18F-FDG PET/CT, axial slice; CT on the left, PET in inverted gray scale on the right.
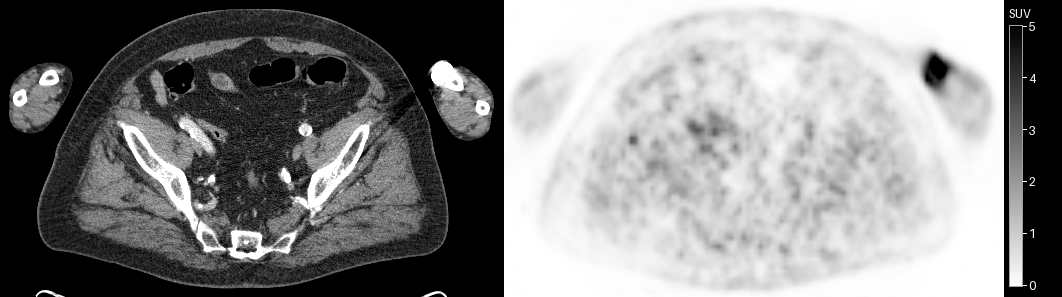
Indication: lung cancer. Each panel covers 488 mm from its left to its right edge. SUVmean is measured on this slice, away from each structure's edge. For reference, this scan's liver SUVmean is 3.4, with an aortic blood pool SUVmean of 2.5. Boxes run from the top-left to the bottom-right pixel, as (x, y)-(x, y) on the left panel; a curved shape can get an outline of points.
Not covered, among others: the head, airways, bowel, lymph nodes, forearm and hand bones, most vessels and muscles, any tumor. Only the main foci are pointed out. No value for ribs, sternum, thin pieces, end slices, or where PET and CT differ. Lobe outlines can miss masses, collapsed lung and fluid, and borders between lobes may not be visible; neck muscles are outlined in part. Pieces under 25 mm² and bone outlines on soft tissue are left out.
The slice passes through the pelvis.
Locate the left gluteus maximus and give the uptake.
At (291, 212)-(415, 263); SUVmean about 0.7.
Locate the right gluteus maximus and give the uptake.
At (77, 209)-(202, 265); SUVmean about 0.7.
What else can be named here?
Left ilium: outline (369, 120) (372, 123) (355, 165) (311, 214) (302, 203) (311, 176) (335, 160) (354, 130); SUVmean about 1.4
Left gluteus medius: (326, 135)-(415, 212); SUVmean about 1.1
Sacrum: (229, 229)-(296, 259) and (197, 221)-(224, 251); SUVmean about 1.2
Right iliac artery: outline (182, 118) (187, 118) (201, 130) (210, 141) (213, 152) (206, 151) (199, 140) (180, 126)
Right iliopsoas: (120, 112)-(191, 166); SUVmean about 1.0
Right iliac vein: (192, 138)-(202, 154)
Right gluteus medius: (82, 143)-(171, 214); SUVmean about 1.1
Left iliopsoas: (302, 109)-(370, 168); SUVmean about 0.9
Right gluteus minimus: outline (108, 129) (119, 133) (134, 159) (158, 181) (161, 191) (126, 168) (106, 143); SUVmean about 1.0
Left iliac vein: (292, 146)-(301, 160)
Right ilium: outline (117, 121) (139, 130) (160, 158) (184, 173) (193, 211) (198, 218) (195, 229) (185, 213) (172, 202) (165, 187) (135, 159); SUVmean about 1.5
Left gluteus minimus: outline (376, 127) (381, 127) (388, 135) (375, 159) (356, 179) (340, 186) (359, 162) (368, 145) (369, 133); SUVmean about 1.2
Left iliac artery: (299, 123)-(311, 135)
There is also increased uptake at (426, 57)-(441, 78) (peak over SUV 5, where the scale ends), outside the named organs.